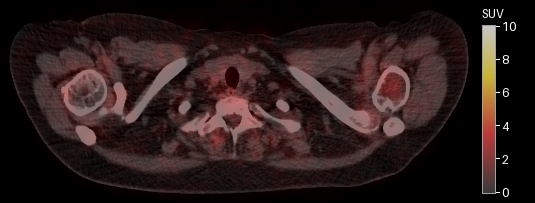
FDG PET/CT, transverse slice; fused image.
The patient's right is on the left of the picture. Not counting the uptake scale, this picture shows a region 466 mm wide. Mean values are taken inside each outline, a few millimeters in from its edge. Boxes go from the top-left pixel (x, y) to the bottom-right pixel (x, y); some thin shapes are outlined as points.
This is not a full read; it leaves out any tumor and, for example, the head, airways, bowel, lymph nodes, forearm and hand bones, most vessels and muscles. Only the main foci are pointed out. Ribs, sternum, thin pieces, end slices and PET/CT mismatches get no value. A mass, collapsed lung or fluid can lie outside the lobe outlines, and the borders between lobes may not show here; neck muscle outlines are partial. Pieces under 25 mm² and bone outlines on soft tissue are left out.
Level of the thoracic inlet.
[{"structure": "left thyroid lobe", "location": "(231, 58) to (254, 81)"}, {"structure": "right thyroid lobe", "location": "(209, 59) to (230, 80)"}, {"structure": "left deep back muscles", "location": "(241, 130) to (270, 157)", "uptake": "SUVmean 1.0"}, {"structure": "right deep back muscles", "location": "(199, 132) to (229, 156)", "uptake": "SUVmean 1.3"}, {"structure": "left clavicle", "location": "outline (288, 66) (306, 73) (348, 108) (375, 115) (375, 128) (362, 131) (338, 118) (289, 72)", "uptake": "SUVmean 0.8"}, {"structure": "right clavicle", "location": "outline (184, 57) (187, 58) (186, 65) (154, 92) (133, 120) (126, 121) (126, 116) (144, 98) (162, 70)", "uptake": "SUVmean 0.7"}, {"structure": "left humerus", "location": "(372, 66) to (409, 114)", "uptake": "SUVmean 1.5"}, {"structure": "right humerus", "location": "(62, 69) to (106, 115)", "uptake": "SUVmean 0.8"}, {"structure": "left scapula", "location": "(384, 115) to (403, 137)", "uptake": "SUVmean 0.9"}, {"structure": "right scapula", "location": "(92, 84) to (125, 120) and (76, 126) to (95, 145)", "uptake": "SUVmean 1.0"}, {"structure": "vertebrae (parts of two levels)", "location": "(216, 97) to (247, 113) and outline (239, 106) (246, 106) (250, 116) (261, 121) (263, 126) (261, 128) (260, 126) (248, 126) (242, 129) (234, 142) (231, 129) (238, 127) (242, 120) (242, 115) (234, 111) and (199, 112) to (224, 134)"}, {"structure": "right ribs", "location": "(179, 103) to (189, 113) and (182, 112) to (210, 130)"}, {"structure": "left ribs", "location": "(276, 101) to (287, 111) and (270, 117) to (298, 131)"}]